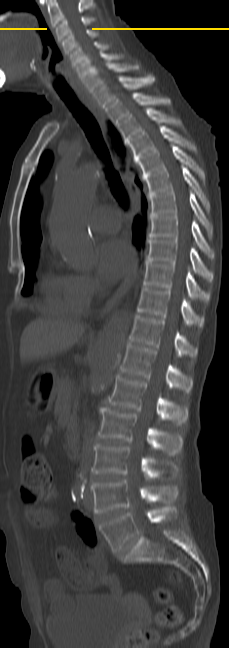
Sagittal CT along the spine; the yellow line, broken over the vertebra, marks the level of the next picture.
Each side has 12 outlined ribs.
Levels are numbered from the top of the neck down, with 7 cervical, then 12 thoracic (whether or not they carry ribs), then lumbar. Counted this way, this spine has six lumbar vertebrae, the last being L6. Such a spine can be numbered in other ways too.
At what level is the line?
The line crosses the C3 vertebral body.
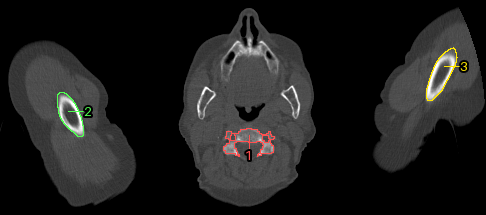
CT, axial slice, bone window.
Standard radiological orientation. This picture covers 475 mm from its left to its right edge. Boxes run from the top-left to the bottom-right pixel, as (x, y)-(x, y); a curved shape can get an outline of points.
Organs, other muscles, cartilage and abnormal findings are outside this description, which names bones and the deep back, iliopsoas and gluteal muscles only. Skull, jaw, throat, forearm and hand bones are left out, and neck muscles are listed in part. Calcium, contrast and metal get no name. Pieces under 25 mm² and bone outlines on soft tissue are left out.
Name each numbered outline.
1: C3 vertebra
2: right humerus
3: left humerus